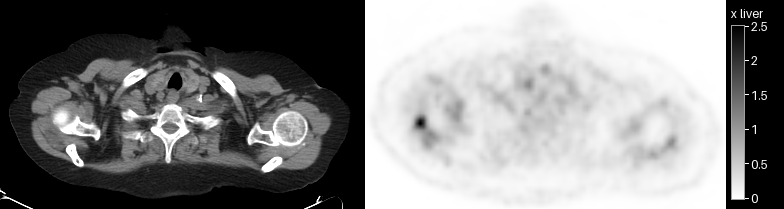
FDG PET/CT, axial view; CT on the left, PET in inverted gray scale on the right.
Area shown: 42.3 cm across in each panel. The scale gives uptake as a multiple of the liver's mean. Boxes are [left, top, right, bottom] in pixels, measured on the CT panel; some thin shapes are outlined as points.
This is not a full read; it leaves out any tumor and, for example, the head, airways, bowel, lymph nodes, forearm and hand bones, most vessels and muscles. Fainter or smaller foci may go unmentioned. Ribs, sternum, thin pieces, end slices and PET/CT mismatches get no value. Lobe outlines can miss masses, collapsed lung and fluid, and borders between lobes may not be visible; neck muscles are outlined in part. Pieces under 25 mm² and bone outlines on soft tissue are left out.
The slice passes through the thoracic inlet.
[{"structure": "left thyroid lobe", "location": "[187, 75, 197, 92]"}, {"structure": "right thyroid lobe", "location": "[153, 76, 164, 90]"}, {"structure": "left deep back muscles", "location": "[174, 138, 195, 158]", "uptake": "mean uptake 0.3 times the liver's"}, {"structure": "right deep back muscles", "location": "[142, 137, 163, 156]", "uptake": "mean uptake 0.4 times the liver's"}, {"structure": "left clavicle", "location": "[215, 74, 235, 96]"}, {"structure": "right clavicle", "location": "[122, 70, 144, 88]"}, {"structure": "left humerus", "location": "[272, 111, 307, 147]", "uptake": "mean uptake 0.2 times the liver's"}, {"structure": "right humerus", "location": "[52, 107, 75, 131]"}, {"structure": "left scapula", "location": "[248, 123, 278, 145] and [263, 156, 283, 171]", "uptake": "mean uptake 0.5 times the liver's"}, {"structure": "right scapula", "location": "[63, 116, 99, 138] and [66, 144, 82, 165]", "uptake": "mean uptake 0.5 times the liver's"}, {"structure": "vertebrae (parts of three levels)", "location": "[163, 104, 181, 112] and outline 163,111 169,114 179,113 189,129 172,144 169,162 166,161 165,143 151,130 and [141, 133, 151, 141]"}, {"structure": "right ribs", "location": "[123, 110, 158, 120] and [134, 133, 140, 138]"}, {"structure": "left rib", "location": "[185, 113, 221, 128]"}]
Focal uptake at the edge of the right humerus, at [50, 119, 58, 128]: peak above 2.5 times the liver's mean, the top of the scale.